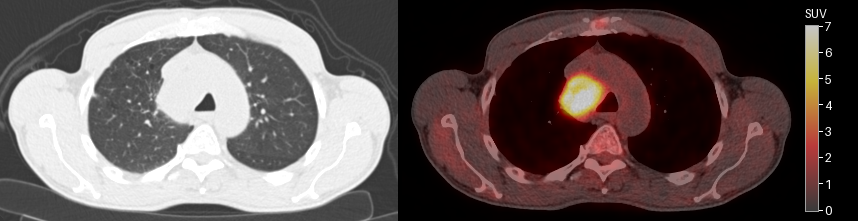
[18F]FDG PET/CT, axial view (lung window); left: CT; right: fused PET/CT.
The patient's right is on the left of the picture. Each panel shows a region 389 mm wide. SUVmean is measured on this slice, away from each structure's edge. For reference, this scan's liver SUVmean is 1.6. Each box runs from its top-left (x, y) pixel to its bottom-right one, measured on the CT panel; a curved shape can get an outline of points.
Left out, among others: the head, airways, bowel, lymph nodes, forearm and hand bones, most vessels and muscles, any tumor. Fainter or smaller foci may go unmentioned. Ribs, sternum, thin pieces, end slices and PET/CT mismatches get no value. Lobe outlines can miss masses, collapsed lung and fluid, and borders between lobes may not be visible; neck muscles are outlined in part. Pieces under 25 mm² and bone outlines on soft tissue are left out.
Chest.
| Structure | Location | Uptake |
|---|---|---|
| left lower lobe | (227, 144) to (297, 171) | - |
| left upper lobe | (197, 33) to (317, 159) | SUVmean 0.4, well below the liver |
| right upper lobe | (88, 36) to (193, 172) | SUVmean 0.5, well below the liver |
| aorta | (201, 58) to (247, 134) | SUVmean 1.0, below the liver |
| left deep back muscles | (207, 170) to (241, 192) | SUVmean 0.8 |
| right deep back muscles | (165, 172) to (196, 192) | SUVmean 1.0 |
| left scapula | outline (352, 122) (358, 125) (360, 131) (346, 140) (341, 158) (315, 181) (313, 189) (317, 196) (306, 194) (293, 200) (293, 197) (306, 191) (315, 177) (338, 158) (343, 149) (346, 126) | - |
| right scapula | outline (46, 114) (54, 121) (55, 136) (62, 158) (92, 185) (99, 194) (97, 197) (88, 187) (74, 190) (79, 184) (78, 178) (60, 158) (54, 146) (51, 129) (39, 122) | - |
| sternum | (180, 17) to (216, 35) | - |
| vertebra | (184, 124) to (218, 154) and (184, 161) to (223, 180) | SUVmean 1.8 |
| right ribs | (124, 33) to (152, 49) and (80, 78) to (92, 111) and (82, 136) to (96, 160) and outline (179, 147) (185, 152) (180, 162) (169, 169) (160, 179) (145, 179) (148, 173) (173, 160) and (105, 167) to (127, 183) | - |
| left ribs | (313, 83) to (324, 117) and (304, 143) to (320, 165) and (264, 172) to (290, 183) | - |
There is a focus of increased uptake in the chest, right of the midline, next to the right upper lobe (peak above SUV 7, the top of the scale), at (156, 72) to (204, 119).